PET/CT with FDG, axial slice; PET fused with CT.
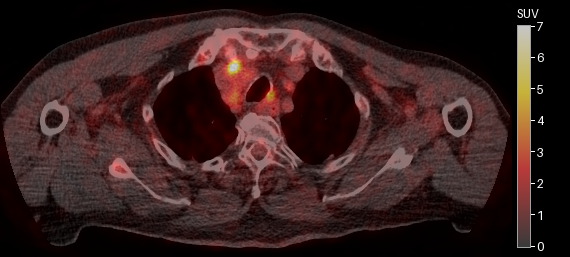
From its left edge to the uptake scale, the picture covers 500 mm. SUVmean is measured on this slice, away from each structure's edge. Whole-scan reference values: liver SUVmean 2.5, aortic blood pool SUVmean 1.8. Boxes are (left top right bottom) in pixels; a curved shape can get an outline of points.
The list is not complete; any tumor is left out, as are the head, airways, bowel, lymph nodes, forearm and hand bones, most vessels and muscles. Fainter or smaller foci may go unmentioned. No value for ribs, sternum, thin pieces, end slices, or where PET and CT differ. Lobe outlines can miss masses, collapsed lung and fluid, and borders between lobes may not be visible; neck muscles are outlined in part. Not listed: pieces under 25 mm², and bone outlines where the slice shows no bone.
Lower neck and top of the chest.
Upper lobe of the left lung (281 70 357 163): mean SUV 0.5, well below the liver. Upper lobe of the right lung (155 67 236 161): mean SUV 0.5, well below the liver. Left paraspinal muscles, (261 167 293 196), mean SUV 0.6. Right paraspinal muscles, (217 164 251 200), mean SUV 0.7. Left clavicle: (290 42 305 59). Right clavicle at (223 43 239 60). Left humerus (442 97 471 135): mean SUV 0.4. Right humerus (40 100 68 135): mean SUV 0.5. Left scapula, outline 400,147 412,154 407,165 399,169 386,169 354,196 323,201 325,195 330,197 345,191 346,194 360,187, mean SUV 0.6. Right scapula outline 117,156 157,195 175,200 185,198 187,202 176,204 161,201 133,178 114,177 110,165: mean SUV 1.7. The sternum is at (228 28 298 57). Vertebrae (parts of three levels), (241 113 280 140) and outline 249,135 274,142 275,149 289,159 294,169 288,172 280,164 265,164 258,172 257,181 253,180 249,165 238,157 and (222 162 228 169) and (252 185 258 197), mean SUV 1.0. The right ribs are at (189 34 220 70) and (158 71 173 89) and (143 107 153 121) and (236 132 243 143) and outline 154,139 173,151 179,157 180,163 185,167 180,169 169,163 155,146 and (201 157 224 170). The left ribs are at (314 44 342 76) and (355 93 368 118) and (279 138 296 163) and (315 154 353 172).
There is a focus of increased uptake in the lower neck or upper chest, right of the midline, next to the right clavicle (peak above the display maximum of SUV 7), at (227 60 241 75). There is a focus of increased uptake in the lower neck or upper chest, near the midline (SUV up to 4.5 here), at (267 91 273 100).